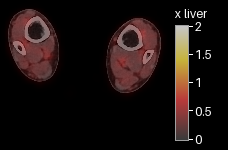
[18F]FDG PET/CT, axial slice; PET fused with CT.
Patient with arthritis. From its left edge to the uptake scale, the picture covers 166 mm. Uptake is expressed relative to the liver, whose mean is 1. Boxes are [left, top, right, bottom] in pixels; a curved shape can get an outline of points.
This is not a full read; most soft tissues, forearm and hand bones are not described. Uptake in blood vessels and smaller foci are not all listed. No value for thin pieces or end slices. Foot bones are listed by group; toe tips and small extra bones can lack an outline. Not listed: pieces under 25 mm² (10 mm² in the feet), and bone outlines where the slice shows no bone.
The slice passes through the lower legs.
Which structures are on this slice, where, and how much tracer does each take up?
Outlined structures:
Left fibula: [144, 49, 153, 63]
Right fibula: [13, 41, 24, 55]
Left tibia: [118, 24, 143, 51]; mean uptake 0.1 times the liver's
Right tibia: [24, 15, 49, 43]; mean uptake 0.1 times the liver's